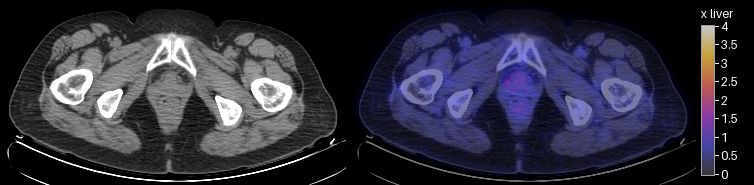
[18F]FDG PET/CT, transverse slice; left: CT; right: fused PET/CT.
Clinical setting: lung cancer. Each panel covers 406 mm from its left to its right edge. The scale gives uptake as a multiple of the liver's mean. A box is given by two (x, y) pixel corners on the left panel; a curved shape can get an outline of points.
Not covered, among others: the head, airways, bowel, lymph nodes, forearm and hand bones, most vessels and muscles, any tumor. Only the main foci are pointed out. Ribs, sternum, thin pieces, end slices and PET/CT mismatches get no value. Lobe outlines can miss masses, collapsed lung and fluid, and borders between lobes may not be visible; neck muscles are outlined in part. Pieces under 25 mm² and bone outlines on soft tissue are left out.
Pelvic level.
The left gluteus maximus is at (202, 110)-(299, 155), about 0.4 x liver. Right gluteus maximus, (43, 102)-(138, 151), about 0.4 x liver. The left iliopsoas muscle is at (245, 60)-(261, 77), about 0.5 x liver. Right iliopsoas muscle, (83, 48)-(101, 67), about 0.6 x liver. The left ischium is at (215, 96)-(241, 125), about 0.6 x liver. Left pubis, (172, 38)-(195, 74), about 0.7 x liver. Right ischium, (97, 89)-(121, 117), about 0.7 x liver. Right pubis (147, 39)-(171, 70): about 0.7 x liver. The left femur is at (251, 78)-(292, 111), about 0.5 x liver. The right femur is at (51, 68)-(92, 104), about 0.5 x liver.